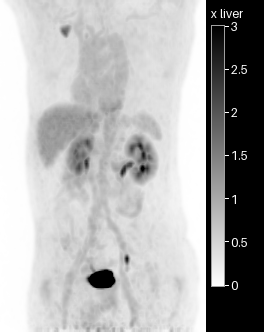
FDG PET of the trunk, maximum intensity projection, seen from 25° left of the front (left anterior oblique), from the shoulders to the upper thighs; darker means more uptake.
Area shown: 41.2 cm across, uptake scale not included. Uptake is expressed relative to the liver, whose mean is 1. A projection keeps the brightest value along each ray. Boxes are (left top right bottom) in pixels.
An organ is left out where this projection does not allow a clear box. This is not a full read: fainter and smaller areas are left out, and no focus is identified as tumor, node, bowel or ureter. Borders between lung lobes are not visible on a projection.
Visible uptake, head to foot:
Heart: (67 66 127 115); peak uptake 1.4 times the liver's mean
Liver: (34 104 111 172); projected value about 1.0 x the liver's mean
Spleen: (126 112 163 145); projected value about 0.7 x the liver's mean
Left kidney: (121 131 158 185); peak above 3 times the liver's mean, the top of the scale
Right kidney: (63 126 97 180); peak uptake 2.6 times the liver's mean
Urinary bladder: (84 269 119 290); peak above 3 times the liver's mean, the top of the scale
Focal uptake in the right lung field, in or next to the right upper lobe, at (60 26 70 36): peak uptake 1.9 times the liver's mean.